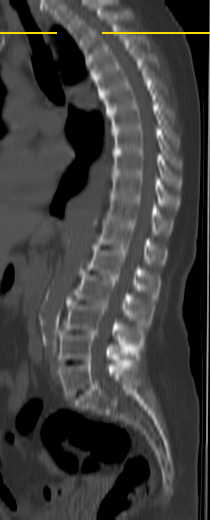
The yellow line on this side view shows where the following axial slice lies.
The line crosses the T2 vertebral body.
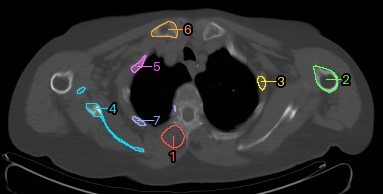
Transverse CT slice, bone window.
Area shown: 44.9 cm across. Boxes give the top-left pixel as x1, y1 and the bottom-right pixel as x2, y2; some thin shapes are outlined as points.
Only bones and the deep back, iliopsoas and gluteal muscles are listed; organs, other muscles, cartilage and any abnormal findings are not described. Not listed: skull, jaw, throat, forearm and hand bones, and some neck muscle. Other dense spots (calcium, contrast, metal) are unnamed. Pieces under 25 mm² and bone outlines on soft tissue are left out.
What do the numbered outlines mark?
1: right paraspinal muscles
2: left humerus
3: left rib
4: right scapula
5: right rib
6: right clavicle
7: right rib
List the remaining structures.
T2: x1=176 y1=85 x2=199 y2=105
Part of T3: outline 193,106 197,108 202,123 189,132 186,142 184,130 169,121 177,115 180,107 184,107 181,111 182,119 185,122 191,121 194,117 191,107
Left clavicle: x1=202 y1=22 x2=227 y2=39
Right humerus: x1=50 y1=69 x2=73 y2=93
Left scapula: outline 290,103 296,107 290,119 283,119 261,141 248,147 239,147 241,144 251,143 266,134 277,123
Left paraspinal muscles: x1=191 y1=127 x2=212 y2=147
Right rib: x1=123 y1=88 x2=129 y2=101
Left ribs: x1=227 y1=44 x2=245 y2=62 and x1=253 y1=103 x2=263 y2=118 and x1=212 y1=132 x2=240 y2=139